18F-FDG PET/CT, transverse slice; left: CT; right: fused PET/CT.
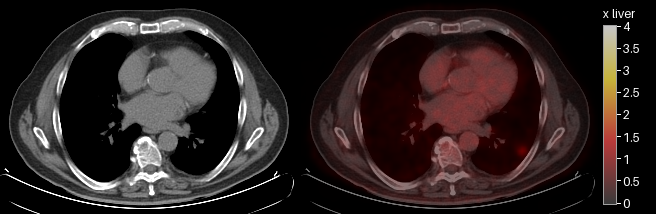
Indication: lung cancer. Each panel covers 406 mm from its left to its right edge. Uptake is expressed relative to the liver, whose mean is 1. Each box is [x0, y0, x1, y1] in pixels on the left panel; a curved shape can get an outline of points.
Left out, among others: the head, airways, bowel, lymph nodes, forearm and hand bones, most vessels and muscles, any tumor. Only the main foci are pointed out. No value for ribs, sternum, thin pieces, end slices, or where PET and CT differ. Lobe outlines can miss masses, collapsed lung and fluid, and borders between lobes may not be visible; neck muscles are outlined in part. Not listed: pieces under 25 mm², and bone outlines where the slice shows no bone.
Chest.
| Structure | Location | Uptake |
|---|---|---|
| lower lobe of the left lung | [172, 125, 232, 174] | about 0.3 x liver |
| lower lobe of the right lung | [60, 111, 140, 180] | about 0.3 x liver |
| middle lobe of the right lung | [60, 34, 131, 116] | about 0.2 x liver |
| upper lobe of the left lung | [187, 32, 239, 138] | about 0.2 x liver |
| heart muscle | outline 200,60 213,67 216,75 215,84 205,102 195,108 187,109 183,104 196,98 203,91 207,75 203,70 197,70 180,84 175,83 170,75 | about 0.6 x liver |
| left atrium | [128, 94, 180, 127] | about 0.7 x liver |
| right atrium | [117, 54, 146, 93] | about 0.6 x liver |
| left ventricle | [165, 71, 206, 103] | about 0.6 x liver |
| right ventricle | [142, 46, 200, 74] | about 0.6 x liver |
| aorta | [158, 131, 177, 150] and [147, 72, 160, 89] | about 0.7 x liver |
| left paraspinal muscles | [155, 181, 183, 192] | about 0.3 x liver |
| right paraspinal muscles | [122, 181, 147, 193] | about 0.3 x liver |
| left scapula | [245, 127, 263, 149] | - |
| right scapula | [34, 128, 48, 146] | - |
| sternum | [140, 23, 159, 33] | - |
| vertebrae (parts of two levels) | [134, 138, 161, 167] and [127, 172, 169, 184] and [149, 184, 153, 194] | about 0.6 x liver |
| right ribs | [77, 32, 95, 48] and [57, 71, 65, 93] and [53, 112, 61, 141] and outline 70,166 75,167 95,182 117,183 109,188 93,188 82,181 | - |
| left ribs | [203, 30, 222, 44] and [234, 63, 242, 85] and [238, 101, 245, 125] and outline 236,143 234,152 224,167 209,180 201,181 208,177 | - |